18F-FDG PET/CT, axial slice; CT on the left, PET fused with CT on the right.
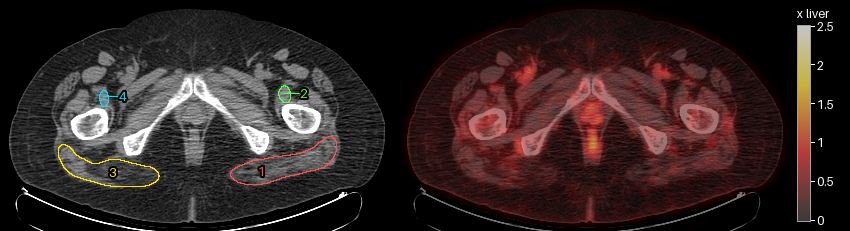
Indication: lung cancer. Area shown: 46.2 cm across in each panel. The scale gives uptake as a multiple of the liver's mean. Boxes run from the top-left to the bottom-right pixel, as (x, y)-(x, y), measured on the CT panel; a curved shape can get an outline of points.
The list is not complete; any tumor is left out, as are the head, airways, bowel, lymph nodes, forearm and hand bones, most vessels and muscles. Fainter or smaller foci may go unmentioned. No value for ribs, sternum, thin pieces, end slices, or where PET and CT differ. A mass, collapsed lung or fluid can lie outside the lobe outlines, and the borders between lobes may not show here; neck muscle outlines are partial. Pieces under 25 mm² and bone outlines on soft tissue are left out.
Pelvic level.
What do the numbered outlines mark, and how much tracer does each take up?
1: left gluteus maximus, about 0.3 x liver
2: left iliopsoas muscle
3: right gluteus maximus, about 0.3 x liver
4: right iliopsoas muscle
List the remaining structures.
Left pubis: outline (197, 75) (203, 78) (232, 119) (194, 92) (194, 80); about 0.5 x liver
Left ischium: (239, 125)-(268, 154); about 0.4 x liver
Right ischium and pubis: outline (186, 77) (192, 82) (191, 93) (155, 123) (138, 154) (128, 155) (123, 139) (149, 127); about 0.5 x liver
Left femur: (282, 103)-(321, 133); about 0.5 x liver
Right femur: (70, 108)-(107, 140); about 0.6 x liver